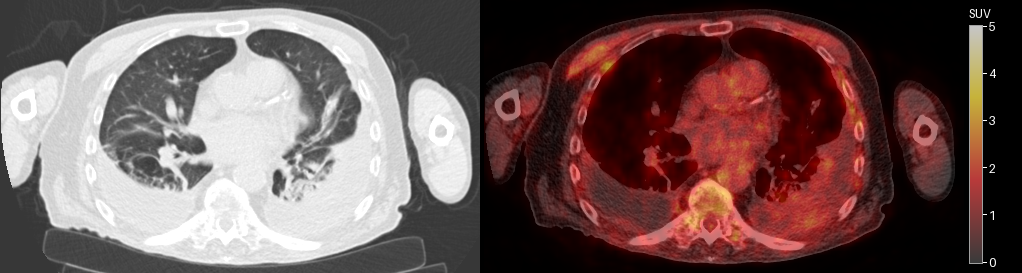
PET/CT with FDG, axial slice (lung window); CT on the left, PET fused with CT on the right.
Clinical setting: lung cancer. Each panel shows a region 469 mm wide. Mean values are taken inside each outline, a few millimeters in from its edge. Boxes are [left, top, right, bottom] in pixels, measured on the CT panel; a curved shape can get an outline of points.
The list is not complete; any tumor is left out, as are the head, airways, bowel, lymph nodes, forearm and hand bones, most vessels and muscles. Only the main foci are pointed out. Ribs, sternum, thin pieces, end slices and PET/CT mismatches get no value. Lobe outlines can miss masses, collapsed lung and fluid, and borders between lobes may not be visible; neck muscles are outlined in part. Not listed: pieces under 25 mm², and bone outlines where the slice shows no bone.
The slice passes through the chest.
| Structure | Location | Uptake |
|---|---|---|
| left lower lobe | [298, 149, 327, 173] and [272, 170, 285, 196] and [283, 150, 296, 164] and [291, 167, 306, 182] and [323, 159, 333, 171] | - |
| right lower lobe | [103, 133, 205, 189] and [179, 161, 211, 188] | SUVmean 0.6 |
| right middle lobe | [100, 90, 196, 146] | SUVmean 0.7 |
| left upper lobe | [246, 29, 360, 152] | SUVmean 0.5 |
| right upper lobe | [109, 35, 236, 95] | SUVmean 0.4 |
| myocardium | [269, 103, 299, 132] | - |
| left atrium | [209, 118, 271, 160] | SUVmean 1.6 |
| aorta | [214, 73, 248, 108] and [232, 163, 267, 191] | SUVmean 1.8 |
| junction of the right ventricular outflow tract and the main pulmonary artery | [246, 61, 282, 94] | - |
| left deep back muscles | [231, 243, 276, 260] | SUVmean 0.8 |
| right deep back muscles | [181, 243, 220, 259] | SUVmean 0.7 |
| left humerus | [429, 115, 453, 145] | SUVmean 1.0 |
| right humerus | [11, 89, 36, 120] | SUVmean 0.7 |
| sternum | [216, 21, 248, 35] | - |
| vertebra | [192, 179, 259, 248] | SUVmean 2.1 |
| right ribs | [137, 35, 162, 52] and [104, 75, 116, 89] and [94, 107, 102, 123] and [86, 136, 96, 154] and [86, 164, 96, 183] and [97, 200, 114, 225] and outline 198,214 199,218 190,236 168,243 147,243 147,240 154,236 165,235 177,229 | - |
| left ribs | [334, 47, 350, 63] and [358, 81, 370, 100] and [371, 123, 379, 140] and [371, 156, 379, 175] and [355, 196, 371, 220] and outline 255,216 274,233 319,245 310,249 289,248 261,237 253,224 | - |